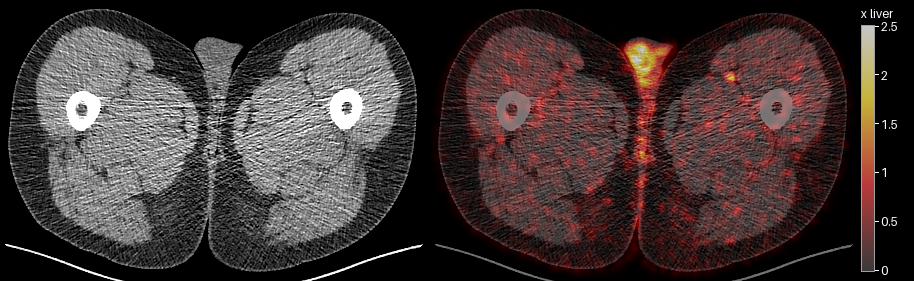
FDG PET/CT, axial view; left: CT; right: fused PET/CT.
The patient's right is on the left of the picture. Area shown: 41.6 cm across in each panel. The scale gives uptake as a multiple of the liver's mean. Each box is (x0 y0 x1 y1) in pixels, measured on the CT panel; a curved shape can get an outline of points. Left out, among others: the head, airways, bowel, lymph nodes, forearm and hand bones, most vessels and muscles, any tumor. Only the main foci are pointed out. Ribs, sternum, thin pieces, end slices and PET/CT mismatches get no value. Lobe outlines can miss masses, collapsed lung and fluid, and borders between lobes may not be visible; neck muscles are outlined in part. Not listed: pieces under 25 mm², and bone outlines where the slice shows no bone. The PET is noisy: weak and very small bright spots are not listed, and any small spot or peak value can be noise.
Upper thighs.
Outlined structures:
Left gluteus maximus: (275 160 360 236); mean uptake 0.2 times the liver's
Right gluteus maximus: (53 152 145 237); mean uptake 0.2 times the liver's
Left femur: (329 88 362 129); mean uptake 0.2 times the liver's
Right femur: (66 90 100 130); mean uptake 0.2 times the liver's
A focus of increased uptake lies in the region below the hip bones, near the midline, at (202 45 217 71); peak above 2.5 times the liver's mean, the top of the scale.